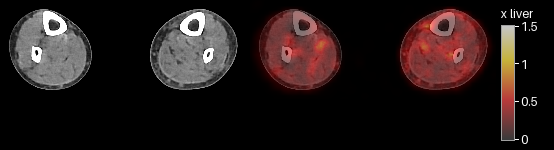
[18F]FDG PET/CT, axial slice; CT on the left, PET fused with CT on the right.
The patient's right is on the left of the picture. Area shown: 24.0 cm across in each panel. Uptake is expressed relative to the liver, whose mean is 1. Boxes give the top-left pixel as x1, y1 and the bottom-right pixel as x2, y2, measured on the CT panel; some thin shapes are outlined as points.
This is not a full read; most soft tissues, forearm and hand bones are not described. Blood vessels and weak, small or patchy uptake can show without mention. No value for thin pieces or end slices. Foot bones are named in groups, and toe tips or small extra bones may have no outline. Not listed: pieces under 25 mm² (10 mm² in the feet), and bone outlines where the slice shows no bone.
Lower legs.
Outlined structures:
- Left fibula: x1=203 y1=46 x2=213 y2=62
- Right fibula: x1=31 y1=46 x2=41 y2=61
- Left tibia: x1=180 y1=11 x2=206 y2=36; mean uptake 0.2 times the liver's
- Right tibia: x1=42 y1=10 x2=66 y2=35; mean uptake 0.2 times the liver's